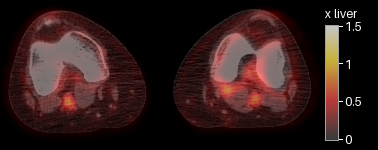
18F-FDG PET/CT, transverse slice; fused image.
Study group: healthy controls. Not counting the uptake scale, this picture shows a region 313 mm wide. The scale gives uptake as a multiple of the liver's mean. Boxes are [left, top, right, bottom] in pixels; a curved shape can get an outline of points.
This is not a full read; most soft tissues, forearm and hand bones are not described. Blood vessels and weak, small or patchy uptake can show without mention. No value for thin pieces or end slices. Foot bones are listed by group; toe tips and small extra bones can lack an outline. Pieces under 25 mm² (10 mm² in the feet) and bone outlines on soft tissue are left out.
At or near the knees.
Structures:
Left femur: [211, 33, 284, 88]; mean uptake 0.1 times the liver's
Right femur: [29, 31, 107, 95]; mean uptake 0.1 times the liver's
Right patella: [45, 19, 52, 24]